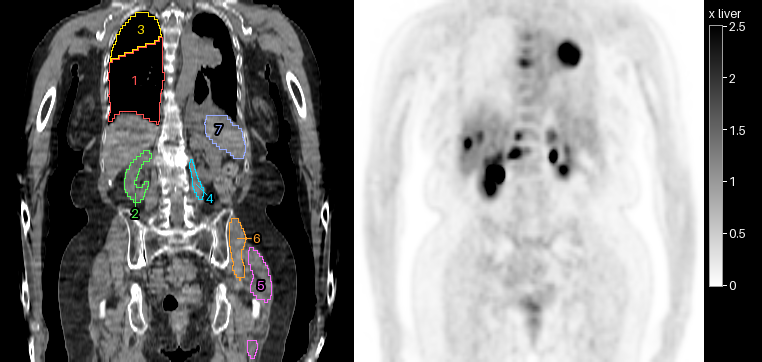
FDG PET/CT, coronal slice; left: CT; right: PET, darker meaning more uptake.
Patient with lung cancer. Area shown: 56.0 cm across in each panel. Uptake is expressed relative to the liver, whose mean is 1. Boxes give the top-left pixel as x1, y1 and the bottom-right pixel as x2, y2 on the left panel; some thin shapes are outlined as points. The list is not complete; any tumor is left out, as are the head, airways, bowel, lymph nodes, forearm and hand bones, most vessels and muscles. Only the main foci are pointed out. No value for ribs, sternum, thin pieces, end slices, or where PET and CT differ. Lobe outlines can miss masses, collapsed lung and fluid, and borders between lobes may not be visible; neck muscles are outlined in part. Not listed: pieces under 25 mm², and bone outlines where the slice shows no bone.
The plane lies in the back part of the trunk.
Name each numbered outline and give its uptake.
1: right lower lobe, mean uptake 0.3 times the liver's
2: right kidney, mean uptake 2.3 times the liver's
3: right upper lobe, mean uptake 0.2 times the liver's
4: left psoas
5: left gluteus maximus, mean uptake 0.3 times the liver's
6: left gluteus medius, mean uptake 0.3 times the liver's
7: spleen, mean uptake 0.8 times the liver's
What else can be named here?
Left kidney: x1=190 y1=134 x2=221 y2=183; mean uptake 1.6 times the liver's
Liver: x1=103 y1=115 x2=157 y2=180; mean uptake on this slice 1.0 times the whole liver's mean
Left lower lobe: x1=194 y1=62 x2=236 y2=121; mean uptake 0.5 times the liver's
Left upper lobe: x1=192 y1=12 x2=234 y2=65; mean uptake 0.5 times the liver's
Aorta: x1=176 y1=34 x2=197 y2=102; mean uptake 0.8 times the liver's
Left deep back muscles: x1=175 y1=0 x2=189 y2=8
Right deep back muscles: x1=154 y1=0 x2=168 y2=11
Right gluteus maximus: x1=89 y1=253 x2=109 y2=302 and x1=105 y1=337 x2=114 y2=355; mean uptake 0.3 times the liver's
Right gluteus medius: x1=106 y1=215 x2=126 y2=277; mean uptake 0.4 times the liver's
Right psoas: x1=145 y1=169 x2=157 y2=208; mean uptake 0.3 times the liver's
Left ilium: x1=211 y1=209 x2=232 y2=267; mean uptake 0.4 times the liver's
Left hip bone: x1=212 y1=284 x2=230 y2=333; mean uptake 0.2 times the liver's
Right ilium: x1=119 y1=209 x2=144 y2=267; mean uptake 0.5 times the liver's
Right hip bone: x1=127 y1=284 x2=147 y2=333; mean uptake 0.3 times the liver's
Sacrum: x1=143 y1=225 x2=214 y2=261; mean uptake 0.5 times the liver's
Left femur: x1=253 y1=300 x2=259 y2=317
Right femur: x1=100 y1=303 x2=104 y2=317
Left humerus: x1=287 y1=72 x2=305 y2=118; mean uptake 0.2 times the liver's
Right humerus: x1=37 y1=87 x2=55 y2=133; mean uptake 0.2 times the liver's
Left scapula: outline 214,0 234,0 234,2 229,3 227,8 238,9 238,15 241,16 243,27 250,28 250,33 244,33 242,30 242,22 238,15 234,15 233,11 226,11 225,8 222,8 222,6 219,5 218,2 214,2
Right scapula: outline 114,3 121,3 122,6 134,6 134,8 124,8 123,11 118,12 115,18 110,18 109,21 106,22 102,40 97,40 97,31 99,31 100,34 102,33 105,19 107,19 108,16 112,16 113,12 119,8 119,6 114,5
Vertebrae (parts of 12 levels): x1=165 y1=3 x2=180 y2=11 and x1=162 y1=12 x2=182 y2=30 and x1=163 y1=31 x2=179 y2=46 and x1=164 y1=44 x2=175 y2=58 and x1=165 y1=94 x2=175 y2=108 and x1=163 y1=109 x2=180 y2=124 and x1=160 y1=125 x2=183 y2=143 and x1=157 y1=144 x2=186 y2=161 and x1=157 y1=162 x2=186 y2=180 and x1=162 y1=181 x2=188 y2=192 and x1=184 y1=197 x2=196 y2=208 and x1=159 y1=200 x2=170 y2=211 and x1=185 y1=206 x2=195 y2=224 and x1=160 y1=209 x2=168 y2=224 and x1=149 y1=215 x2=158 y2=227 and x1=201 y1=218 x2=207 y2=224; mean uptake 0.8 times the liver's away from the foci
Right ribs: x1=122 y1=3 x2=144 y2=21 and x1=151 y1=9 x2=162 y2=21 and x1=109 y1=34 x2=115 y2=46 and x1=104 y1=53 x2=108 y2=65 and x1=104 y1=72 x2=107 y2=83 and x1=105 y1=87 x2=107 y2=99 and x1=105 y1=106 x2=108 y2=118 and x1=103 y1=131 x2=105 y2=143
Left ribs: x1=197 y1=3 x2=214 y2=11 and x1=216 y1=12 x2=231 y2=30 and x1=183 y1=12 x2=190 y2=21 and x1=233 y1=37 x2=238 y2=49 and x1=237 y1=56 x2=241 y2=68 and x1=237 y1=72 x2=241 y2=83 and x1=237 y1=90 x2=240 y2=99 and x1=237 y1=109 x2=241 y2=118 and x1=244 y1=134 x2=247 y2=146 and x1=245 y1=162 x2=248 y2=171
Increased uptake in or close to the left kidney lies at x1=195 y1=150 x2=203 y2=161 and x1=205 y1=165 x2=214 y2=174; highest among them: peak above 2.5 times the liver's mean, the top of the scale. On PET there is increased uptake at x1=129 y1=156 x2=150 y2=196, in or next to the right kidney (peak above 2.5 times the liver's mean, the top of the scale).
Focal uptake in the left lung field, in or next to the left upper lobe, at x1=201 y1=41 x2=227 y2=68: peak above 2.5 times the liver's mean, the top of the scale. There is a focus of increased uptake over the spine (peak above 2.5 times the liver's mean, the top of the scale), at x1=154 y1=147 x2=166 y2=158. There is a focus of increased uptake in the spine (peak above 2.5 times the liver's mean, the top of the scale), at x1=163 y1=134 x2=166 y2=139. Focal uptake in the chest, near the midline, next to the right lower lobe and the spine, at x1=165 y1=59 x2=178 y2=68: peak uptake 2.3 times the liver's mean. At the edge of a vertebra, degenerative change or muscle can take up FDG; infection, inflammation or a tumor can look the same.
There is also increased uptake at x1=110 y1=137 x2=117 y2=149 (peak above 2.5 times the liver's mean, the top of the scale).